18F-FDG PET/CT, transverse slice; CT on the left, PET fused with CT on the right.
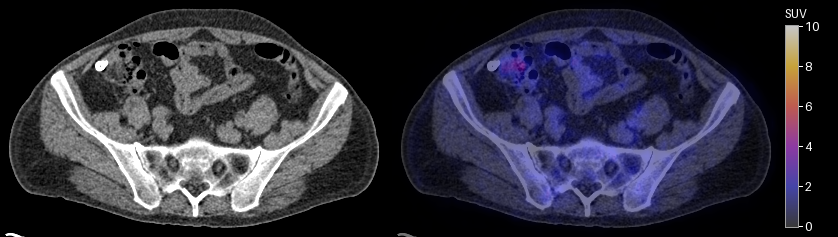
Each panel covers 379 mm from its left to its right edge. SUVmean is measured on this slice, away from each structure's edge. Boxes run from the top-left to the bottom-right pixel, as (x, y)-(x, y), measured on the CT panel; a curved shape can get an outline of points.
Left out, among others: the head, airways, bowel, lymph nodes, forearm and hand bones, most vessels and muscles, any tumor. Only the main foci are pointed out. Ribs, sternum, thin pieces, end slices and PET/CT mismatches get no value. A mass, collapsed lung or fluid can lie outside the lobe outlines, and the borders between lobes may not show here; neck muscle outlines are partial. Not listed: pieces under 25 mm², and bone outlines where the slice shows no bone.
Pelvic level.
The left iliac artery is at (235, 117)-(244, 125). Right iliac artery: (152, 106)-(167, 117). Left iliac vein, (218, 126)-(241, 142), SUVmean about 1.4. Right iliac vein at (152, 118)-(165, 133). Left deep back muscles (202, 198)-(227, 216): SUVmean about 0.7. The right deep back muscles are at (163, 194)-(188, 214), SUVmean about 0.9. Left gluteus maximus, (263, 181)-(305, 210), SUVmean about 0.6. Right gluteus maximus (66, 167)-(133, 210): SUVmean about 0.6. The left gluteus medius is at outline (343, 109) (347, 110) (350, 122) (347, 136) (336, 153) (284, 185) (269, 188) (280, 167) (321, 135), SUVmean about 0.7. The right gluteus medius is at outline (46, 103) (64, 117) (75, 134) (116, 164) (124, 177) (122, 180) (54, 153) (45, 145) (40, 134) (40, 110), SUVmean about 0.6. Right gluteus minimus: (52, 94)-(94, 140). Left iliacus outline (322, 92) (325, 99) (321, 111) (305, 131) (282, 145) (266, 145) (266, 138) (276, 132) (283, 121) (304, 117): SUVmean about 0.8. Left psoas (243, 97)-(277, 133): SUVmean about 0.9. Right iliopsoas (75, 92)-(148, 140): SUVmean about 1.0. Left ilium outline (335, 81) (347, 90) (344, 102) (316, 133) (288, 150) (265, 183) (256, 205) (235, 211) (231, 203) (232, 192) (254, 170) (260, 156) (258, 150) (279, 149) (301, 137) (319, 117): SUVmean about 1.4. The right ilium is at outline (58, 70) (64, 72) (80, 113) (92, 126) (120, 143) (137, 144) (134, 149) (137, 159) (142, 170) (153, 180) (159, 195) (156, 206) (146, 208) (135, 200) (128, 178) (108, 147) (69, 114) (51, 82) (52, 75), SUVmean about 1.3. The sacrum is at (137, 138)-(257, 213), SUVmean about 1.4.